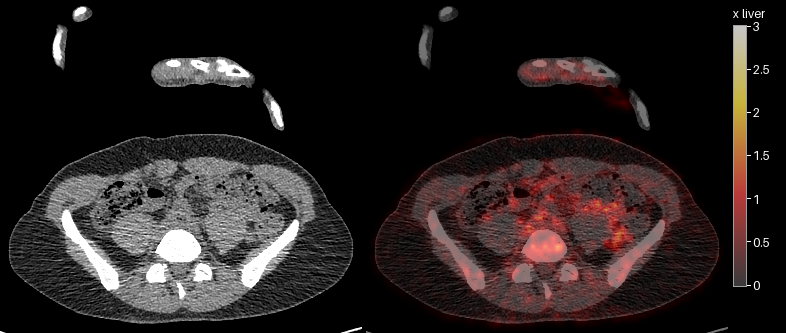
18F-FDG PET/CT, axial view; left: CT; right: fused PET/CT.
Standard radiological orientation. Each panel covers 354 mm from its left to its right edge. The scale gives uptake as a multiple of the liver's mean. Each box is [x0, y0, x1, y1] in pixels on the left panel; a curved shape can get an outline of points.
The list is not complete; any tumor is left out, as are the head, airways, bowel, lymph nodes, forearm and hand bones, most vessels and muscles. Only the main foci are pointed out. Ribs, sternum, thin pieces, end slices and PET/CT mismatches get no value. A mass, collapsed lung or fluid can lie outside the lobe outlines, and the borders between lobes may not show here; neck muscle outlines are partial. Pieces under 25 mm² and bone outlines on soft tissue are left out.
Level of the iliac crests.
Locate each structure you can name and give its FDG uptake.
| Structure | Location | Uptake |
|---|---|---|
| left iliac artery | [186, 213, 197, 226] | - |
| right iliac artery | [168, 213, 174, 218] | - |
| left iliac vein | [175, 222, 199, 235] | - |
| right iliac vein | [155, 220, 168, 235] | - |
| left deep back muscles | [188, 274, 240, 309] | mean uptake 0.3 times the liver's |
| right deep back muscles | [121, 274, 176, 310] | mean uptake 0.2 times the liver's |
| left gluteus medius | [268, 248, 290, 270] | - |
| right gluteus medius | [64, 239, 94, 273] | - |
| left psoas | [203, 211, 244, 247] | mean uptake 0.2 times the liver's |
| left iliacus | [248, 245, 264, 256] | - |
| right psoas | [111, 213, 154, 252] | mean uptake 0.2 times the liver's |
| right iliacus | [88, 239, 108, 259] | - |
| left ilium | outline 294,220 297,220 296,235 265,265 256,283 245,286 241,281 241,270 270,247 | mean uptake 0.5 times the liver's |
| right ilium | outline 64,210 68,210 77,232 91,249 116,271 116,289 103,286 88,257 64,230 61,222 | mean uptake 0.4 times the liver's |
| vertebra | [155, 230, 200, 261] and [151, 270, 164, 281] and [194, 270, 208, 279] and [178, 284, 184, 296] | mean uptake 0.9 times the liver's |